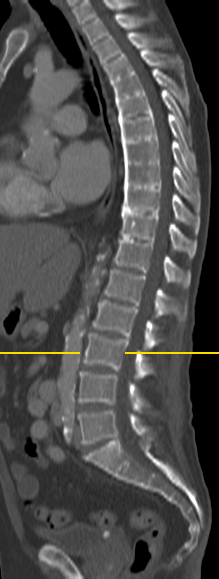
Sagittal CT along the spine; the yellow line, broken over the vertebra, marks the level of the next picture.
The line runs through the body of L3.
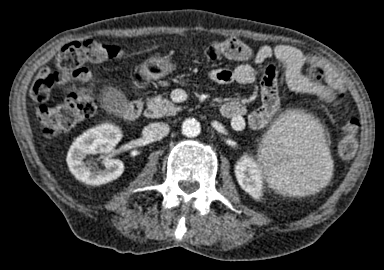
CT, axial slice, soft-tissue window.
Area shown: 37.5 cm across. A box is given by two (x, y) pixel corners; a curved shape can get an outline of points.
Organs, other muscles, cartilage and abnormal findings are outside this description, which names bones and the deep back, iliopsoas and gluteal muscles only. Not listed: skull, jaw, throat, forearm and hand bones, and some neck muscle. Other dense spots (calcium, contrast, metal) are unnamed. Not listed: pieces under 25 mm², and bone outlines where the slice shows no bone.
| Structure | Location |
|---|---|
| part of L2 | (175, 218)-(185, 237) and (169, 196)-(178, 206) and (194, 199)-(201, 207) |
| L3 vertebra | outline (185, 141) (196, 142) (213, 151) (216, 156) (214, 189) (236, 210) (214, 198) (203, 214) (199, 197) (185, 201) (184, 195) (174, 194) (165, 206) (165, 198) (159, 190) (135, 190) (161, 185) (168, 177) (172, 148) |
| left deep back muscles | (189, 208)-(248, 246) |
| right deep back muscles | (117, 198)-(176, 238) |
| left psoas | (220, 158)-(238, 198) |
| right psoas | (140, 153)-(158, 183) |